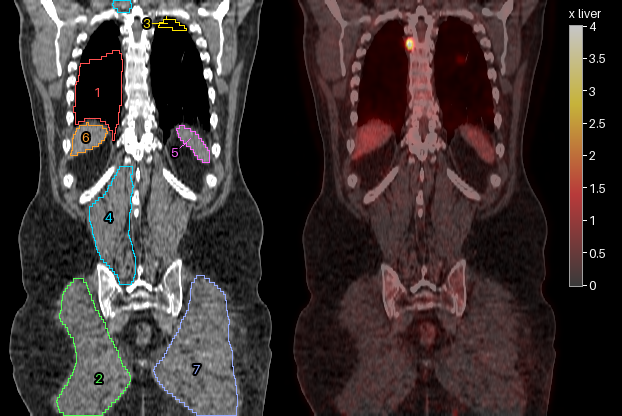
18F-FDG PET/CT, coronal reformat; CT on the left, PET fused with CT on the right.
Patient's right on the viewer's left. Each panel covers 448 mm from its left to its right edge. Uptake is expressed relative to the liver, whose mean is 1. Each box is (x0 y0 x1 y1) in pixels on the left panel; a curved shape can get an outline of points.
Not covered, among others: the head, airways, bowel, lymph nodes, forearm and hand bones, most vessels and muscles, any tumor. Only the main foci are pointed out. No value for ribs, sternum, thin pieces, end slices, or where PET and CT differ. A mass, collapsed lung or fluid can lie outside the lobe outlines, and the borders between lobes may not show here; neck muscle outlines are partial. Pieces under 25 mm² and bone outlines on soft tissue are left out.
The plane lies in the back part of the trunk.
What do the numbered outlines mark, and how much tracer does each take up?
1: right lower lobe, mean uptake 0.4 times the liver's
2: right gluteus maximus, mean uptake 0.2 times the liver's
3: left upper lobe
4: right deep back muscles, mean uptake 0.2 times the liver's
5: spleen, mean uptake 0.7 times the liver's
6: liver, here 1.0 times the whole liver's mean
7: left gluteus maximus, mean uptake 0.2 times the liver's
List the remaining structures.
Left lower lobe: (150 28 209 140); mean uptake 0.3 times the liver's
Right upper lobe: (80 22 118 62); mean uptake 0.4 times the liver's
Left deep back muscles: (141 166 184 281) and (140 0 158 12); mean uptake 0.2 times the liver's
Left gluteus medius: (187 269 190 274)
Left ilium: (164 260 182 315); mean uptake 0.5 times the liver's
Right ilium: (97 263 116 315); mean uptake 0.5 times the liver's
Sacrum and coccyx: (108 285 171 315) and outline 138,278 140,278 141,282 146,282 147,285 151,285 151,290 149,290 148,287 144,287 143,284 136,284 135,287 132,288 132,290 126,290 126,288 129,288 130,285 134,284 134,282 137,282 and (139 360 144 365) and (138 269 141 274); mean uptake 0.4 times the liver's
Left scapula: outline 222,0 228,0 228,8 220,22 223,40 220,53 220,74 218,74 217,56 220,49 221,31 216,19 210,18 209,15 203,18 202,15 199,15 199,9 205,9 206,13 214,13; mean uptake 0.3 times the liver's
Right scapula: outline 40,0 51,0 56,15 61,22 74,22 75,19 85,19 85,21 78,21 77,24 64,24 60,28 57,43 61,74 58,74 56,65 57,28; mean uptake 0.4 times the liver's
Vertebrae (parts of 13 levels): (132 6 142 15) and (141 9 154 24) and (117 13 132 24) and (126 25 133 43) and (140 25 146 43) and (126 44 146 58) and (125 59 146 74) and (125 75 146 87) and (126 88 149 102) and (129 103 151 118) and (125 122 134 137) and (144 122 149 130) and (125 131 154 159) and (125 156 129 165) and (147 156 151 162) and (136 169 139 180) and (133 191 138 202) and (135 210 138 215); mean uptake 0.7 times the liver's
Right ribs: (91 13 116 24) and (121 25 125 33) and (77 34 85 43) and (73 50 80 55) and (68 63 75 71) and (67 78 74 87) and (67 94 72 105) and (67 113 72 124) and (123 116 127 124) and (117 138 123 143) and (63 141 69 152) and outline 111,166 113,166 112,174 107,178 105,184 90,199 81,202 81,194 84,191 89,191 90,188 94,188 97,181 106,174 and (64 175 72 187)
Left ribs: (156 9 188 18) and (191 25 200 33) and (147 28 153 37) and (197 38 206 46) and (147 41 149 49) and (201 53 209 62) and (204 69 212 80) and (209 88 214 102) and (152 106 153 112) and (210 113 217 127) and (152 116 156 127) and (154 138 160 146) and (213 144 219 155) and outline 163,169 170,172 177,181 180,181 181,185 192,191 195,199 187,199 178,190 175,190 164,177 and (207 175 215 187)
There is a focus of increased uptake in the chest, right of the midline, next to the spine and the right upper lobe (peak over 4 x liver, where the scale ends), at (120 38 128 49).